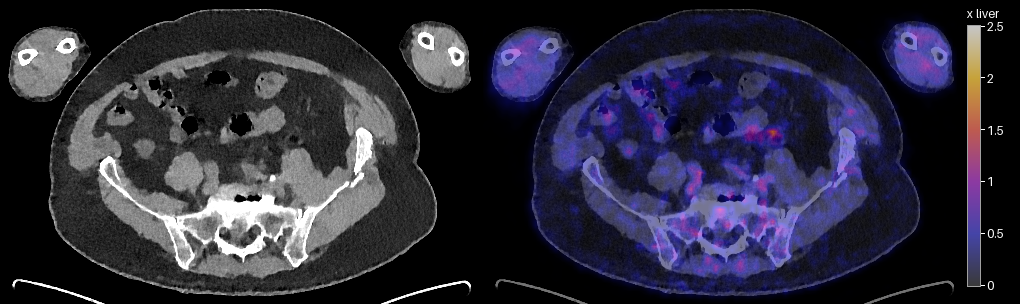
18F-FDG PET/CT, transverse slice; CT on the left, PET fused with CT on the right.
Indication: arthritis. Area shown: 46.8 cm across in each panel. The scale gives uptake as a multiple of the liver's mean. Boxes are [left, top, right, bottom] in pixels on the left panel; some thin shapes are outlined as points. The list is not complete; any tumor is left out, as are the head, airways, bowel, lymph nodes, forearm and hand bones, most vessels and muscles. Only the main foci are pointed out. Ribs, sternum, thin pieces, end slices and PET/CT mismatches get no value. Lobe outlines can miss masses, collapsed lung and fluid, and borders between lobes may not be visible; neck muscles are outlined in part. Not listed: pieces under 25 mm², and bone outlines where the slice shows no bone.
Pelvis.
Outlined structures:
Left iliac artery: [270, 174, 286, 181] and [244, 164, 258, 173]
Right iliac artery: [204, 162, 217, 175]
Left iliac vein: [262, 181, 284, 192]
Right iliac vein: [202, 179, 217, 193]
Left deep back muscles: [247, 248, 283, 275]; mean uptake 0.5 times the liver's
Right deep back muscles: [196, 250, 237, 275]; mean uptake 0.5 times the liver's
Left gluteus medius: [310, 164, 381, 247]; mean uptake 0.3 times the liver's
Right gluteus medius: outline 101,182 157,221 169,236 170,249 134,229 113,212 102,200; mean uptake 0.2 times the liver's
Left iliopsoas: [282, 139, 355, 203]; mean uptake 0.3 times the liver's
Right psoas: [168, 154, 201, 189]; mean uptake 0.3 times the liver's
Right iliacus: outline 128,182 145,193 164,194 175,199 177,209 167,212 144,203 128,189; mean uptake 0.2 times the liver's
Left ilium: outline 360,126 371,133 370,157 361,167 364,177 353,186 342,189 316,213 305,241 307,258 292,268 283,254 286,241 306,209 324,203 338,186 354,175 357,160 355,130; mean uptake 0.5 times the liver's
Right ilium: outline 107,155 112,155 119,180 137,200 162,215 173,216 195,255 187,269 180,268 177,263 173,239 162,219 137,206 100,172 100,160; mean uptake 0.5 times the liver's
Sacrum: [176, 195, 302, 261]; mean uptake 0.5 times the liver's